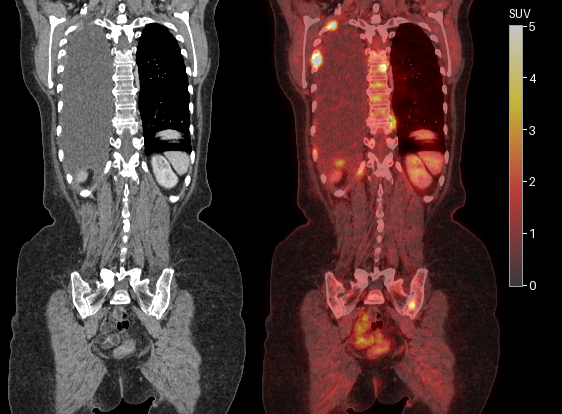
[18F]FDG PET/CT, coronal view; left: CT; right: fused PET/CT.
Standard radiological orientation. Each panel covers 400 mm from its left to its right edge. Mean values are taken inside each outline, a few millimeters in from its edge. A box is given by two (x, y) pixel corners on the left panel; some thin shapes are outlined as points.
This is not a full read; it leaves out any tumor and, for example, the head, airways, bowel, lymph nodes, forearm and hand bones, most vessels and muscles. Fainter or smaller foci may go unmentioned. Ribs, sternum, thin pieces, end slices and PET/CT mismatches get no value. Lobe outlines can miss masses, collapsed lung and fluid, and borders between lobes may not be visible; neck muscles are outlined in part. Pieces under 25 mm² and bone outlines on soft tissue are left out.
The plane lies in the back part of the trunk.
Anatomy and uptake:
- Left kidney: (152, 155)-(176, 186); mean SUV 2.3
- Liver: (77, 172)-(86, 180)
- Lower lobe of the left lung: (136, 49)-(190, 153); mean SUV 0.7
- Upper lobe of the left lung: (138, 22)-(179, 51); mean SUV 0.5
- Spleen: (165, 151)-(189, 174) and (157, 129)-(178, 138); mean SUV 2.2
- Left paraspinal muscles: (127, 176)-(166, 271) and (126, 0)-(140, 18); mean SUV 0.9
- Right paraspinal muscles: (79, 179)-(122, 277) and (100, 0)-(116, 19); mean SUV 0.8
- Left gluteus maximus: (143, 290)-(197, 407); mean SUV 1.0
- Right gluteus maximus: (48, 288)-(102, 413); mean SUV 1.0
- Left gluteus medius: (171, 280)-(177, 293)
- Left iliac bone: (152, 268)-(172, 317); mean SUV 1.7
- Right iliac bone: (71, 272)-(89, 317); mean SUV 1.3
- Sacrum: (129, 278)-(156, 314) and (85, 280)-(113, 314) and (110, 290)-(129, 304); mean SUV 1.3
- Left scapula: outline (184, 9) (187, 11) (187, 23) (194, 49) (195, 75) (193, 75) (192, 72) (194, 59) (188, 28) (180, 18) (174, 15) (174, 12) (181, 12)
- Right scapula: outline (50, 14) (64, 17) (65, 19) (53, 28) (51, 34) (50, 78) (52, 84) (49, 87); mean SUV 0.9
- Vertebrae (parts of 17 levels): (119, 3)-(123, 11) and (117, 14)-(125, 21) and (103, 17)-(140, 33) and (112, 33)-(119, 41) and (126, 33)-(132, 40) and (114, 50)-(132, 62) and (113, 64)-(132, 76) and (112, 78)-(136, 91) and (113, 91)-(135, 105) and (113, 107)-(136, 120) and (115, 122)-(137, 133) and (132, 138)-(137, 147) and (115, 139)-(119, 147) and (112, 152)-(122, 166) and (121, 152)-(137, 177) and (134, 172)-(137, 182) and (123, 185)-(127, 199) and (122, 202)-(128, 216) and (124, 219)-(128, 231) and (124, 236)-(125, 240) and (120, 247)-(125, 261) and (117, 267)-(137, 279) and (104, 269)-(112, 278); mean SUV 2.3 outside the focus
- Right ribs: (95, 19)-(103, 25) and (65, 26)-(75, 34) and (106, 34)-(110, 38) and (60, 39)-(65, 45) and (111, 47)-(114, 53) and (59, 49)-(64, 57) and (58, 66)-(62, 72) and (57, 84)-(61, 91) and (58, 101)-(62, 111) and (57, 126)-(60, 134) and (110, 138)-(114, 144) and (59, 150)-(62, 159) and (104, 161)-(111, 172) and (67, 174)-(71, 182) and (80, 189)-(90, 195)
- Left ribs: (140, 17)-(154, 25) and (162, 22)-(175, 30) and (134, 31)-(140, 37) and (175, 35)-(182, 41) and (132, 46)-(135, 52) and (180, 49)-(186, 56) and (185, 67)-(189, 73) and (187, 84)-(191, 93) and (188, 102)-(192, 113) and (190, 125)-(192, 133) and (138, 137)-(143, 147) and (190, 150)-(193, 162) and (141, 161)-(146, 171) and (185, 175)-(189, 184) and (169, 196)-(177, 201)
There is a focus of increased uptake in the chest, right of the midline, next to a right rib (peak above the display maximum of SUV 5), at (57, 54)-(67, 65). A focus of increased uptake lies in the spine, at (126, 64)-(132, 70); peak above the display maximum of SUV 5. Focal uptake in the lower neck or upper chest, right of the midline, next to a right rib, at (73, 21)-(81, 28): peak above the display maximum of SUV 5. Focal uptake in the chest, left of the midline, next to the lower lobe of the left lung and the spine, at (135, 116)-(140, 121): SUV up to 4.3 here. Uptake next to a vertebra can come from degenerative change or muscle, though infection, inflammation or a tumor can look alike.